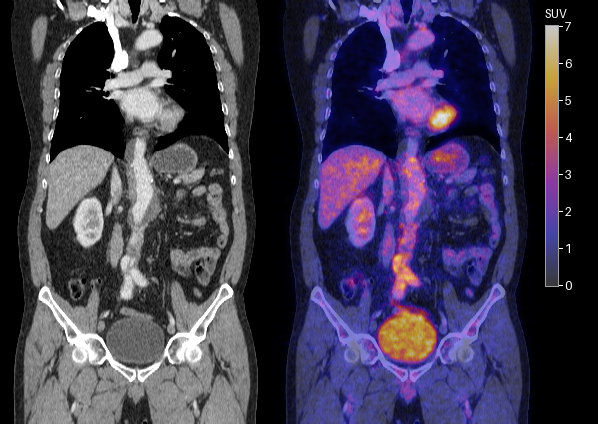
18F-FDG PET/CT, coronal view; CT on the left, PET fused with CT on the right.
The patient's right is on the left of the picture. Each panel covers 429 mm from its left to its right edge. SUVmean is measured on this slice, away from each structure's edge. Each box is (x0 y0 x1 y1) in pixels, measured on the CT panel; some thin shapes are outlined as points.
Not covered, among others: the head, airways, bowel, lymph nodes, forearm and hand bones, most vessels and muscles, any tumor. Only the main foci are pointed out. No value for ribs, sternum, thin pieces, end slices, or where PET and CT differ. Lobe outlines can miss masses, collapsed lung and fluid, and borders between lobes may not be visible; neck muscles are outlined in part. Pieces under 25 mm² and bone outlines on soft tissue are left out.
The plane lies in the middle of the trunk.
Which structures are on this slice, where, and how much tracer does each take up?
Structures:
- Urinary bladder: (106 321 163 363); peak SUV 6.7 in this picture
- Right kidney: (73 197 102 247); SUVmean about 3.0
- Liver: (45 146 113 228); SUVmean about 3.1
- Left lower lobe: (155 99 227 151); SUVmean about 0.4
- Right lower lobe: (49 103 124 160); SUVmean about 0.5
- Right middle lobe: (59 81 113 110); SUVmean about 0.6
- Left upper lobe: (158 17 218 106); SUVmean about 0.7
- Right upper lobe: (60 23 113 83); SUVmean about 0.6
- Pancreas: (178 171 202 183); SUVmean about 1.7
- Stomach: (153 143 196 173); SUVmean about 2.9
- Left thyroid lobe: (139 0 148 14)
- Right thyroid lobe: (118 0 129 16); SUVmean about 2.4
- Myocardium: (161 105 181 128); SUVmean about 6.6
- Left atrium: (120 86 161 121); SUVmean about 2.6
- Aorta: (125 139 160 262) and (136 30 161 50); SUVmean about 2.4
- Left common iliac artery: (133 270 146 286); overlapped by the focus
- Left iliac artery: (167 311 174 324)
- Right iliac artery: (123 276 130 297) and (101 311 108 316)
- Left external iliac vein: (167 323 174 333)
- Right iliac vein: (98 319 104 331)
- Inferior vena cava: (110 225 122 267) and (111 169 121 202) and (129 118 131 121); SUVmean about 2.5
- Portal and splenic vein: (173 178 179 183)
- Pulmonary artery: (107 62 161 87); SUVmean about 2.0
- Left gluteus medius: (220 302 240 344); SUVmean about 1.1
- Right gluteus medius: (30 313 43 344)
- Left gluteus minimus: (209 306 225 350); SUVmean about 1.0
- Right gluteus minimus: (42 304 58 342); SUVmean about 1.1
- Left iliopsoas: (171 283 218 329) and (198 356 212 387); SUVmean about 1.0
- Right iliopsoas: (54 293 97 333) and (59 364 74 387); SUVmean about 1.1
- Left hip bone around the acetabulum: outline 222,283 227,283 232,292 229,297 222,300 214,311 210,322 206,326 204,339 190,342 183,359 171,363 164,357 168,341 176,332 190,331 190,328 203,313 211,307; SUVmean about 1.7
- Left pubic bone: (137 362 159 382); SUVmean about 2.0
- Right hip bone: outline 43,285 48,287 48,292 53,301 65,313 72,324 82,334 97,334 102,338 112,359 118,364 135,371 135,378 129,382 108,361 91,363 89,356 87,355 86,357 79,346 67,339 63,326 58,322 51,308 38,297; SUVmean about 1.6
- Left clavicle: (159 0 164 1)
- Right clavicle: (101 0 108 3)
- Left femur: (185 345 201 363); SUVmean about 0.6
- Right femur: (71 347 86 363)
- Right ribs: (95 15 103 22) and (76 28 81 33) and (63 41 69 46) and (58 54 63 59) and (56 69 60 76) and (54 88 58 98) and (53 109 57 117) and (48 129 53 140) and (46 154 48 162) and (42 180 45 187)
- Left ribs: (168 13 178 16) and (190 21 196 25) and (204 32 208 38) and (209 47 215 53) and (214 64 219 70) and (217 83 222 91) and (222 103 226 113) and (225 124 229 136) and (229 150 232 158) and (231 176 234 183)
Increased uptake in or close to the urinary bladder lies at (107 311 163 359); peak SUV 6.7 in this picture. Increased uptake in or close to the right kidney lies at (87 210 92 220); peak SUV 5.1 in this picture.
There is a focus of increased uptake at the edge of the right iliac artery (peak SUV 5.7 in this picture), at (127 283 132 288). A focus of increased uptake lies at the edge of the left common iliac artery, at (127 272 142 280); peak SUV 5.6 in this picture.
There is also increased uptake at (121 255 135 273) (peak SUV 5.6 in this picture).